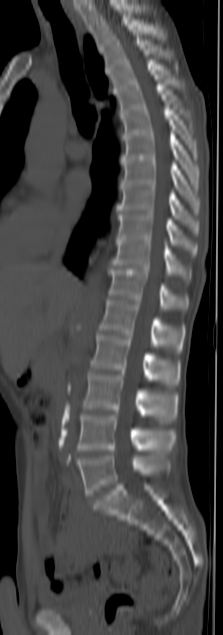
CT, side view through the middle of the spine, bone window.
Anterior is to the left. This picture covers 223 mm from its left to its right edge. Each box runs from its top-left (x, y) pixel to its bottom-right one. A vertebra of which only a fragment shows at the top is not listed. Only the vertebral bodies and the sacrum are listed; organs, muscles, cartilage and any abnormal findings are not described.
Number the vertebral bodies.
The T1 vertebra is at (82, 8) to (99, 26). The T2 vertebra is at (94, 24) to (112, 45). T3: (103, 44) to (125, 69). T4: (110, 65) to (135, 89). The T5 vertebra is at (117, 89) to (145, 111). The T6 vertebra is at (123, 110) to (152, 134). T7: (126, 135) to (155, 159). The T8 vertebra is at (124, 160) to (155, 184). The T9 vertebra is at (122, 190) to (154, 209). T10: (119, 215) to (152, 239). T11 at (115, 244) to (149, 264). T12 at (110, 270) to (147, 299). L1: (102, 300) to (136, 334). L2 at (94, 335) to (129, 369). The L3 vertebra is at (83, 375) to (122, 409). The L4 vertebra is at (79, 415) to (115, 449). L5 at (79, 455) to (115, 491). Sacrum and coccyx at (93, 485) to (202, 624).